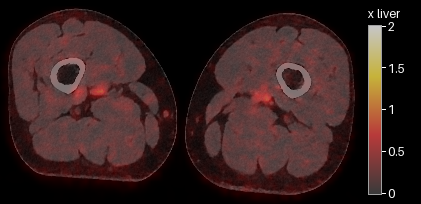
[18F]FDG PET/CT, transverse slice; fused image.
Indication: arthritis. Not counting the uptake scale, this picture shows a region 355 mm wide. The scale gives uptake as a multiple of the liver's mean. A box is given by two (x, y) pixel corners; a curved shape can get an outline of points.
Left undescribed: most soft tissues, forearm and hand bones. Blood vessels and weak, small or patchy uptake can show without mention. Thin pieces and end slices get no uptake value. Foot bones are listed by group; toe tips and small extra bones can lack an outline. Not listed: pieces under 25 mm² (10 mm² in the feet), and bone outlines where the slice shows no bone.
Thigh level.
| Structure | Location | Uptake |
|---|---|---|
| left femur | (277, 62)-(311, 98) | about 0.1 x liver |
| right femur | (50, 57)-(84, 93) | about 0.1 x liver |